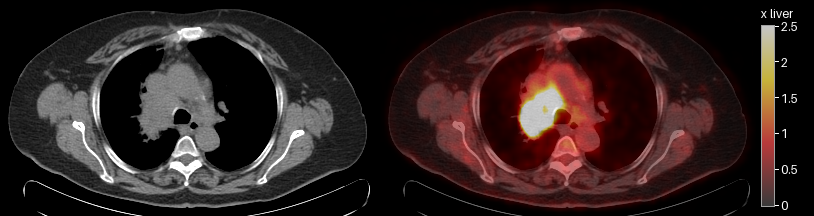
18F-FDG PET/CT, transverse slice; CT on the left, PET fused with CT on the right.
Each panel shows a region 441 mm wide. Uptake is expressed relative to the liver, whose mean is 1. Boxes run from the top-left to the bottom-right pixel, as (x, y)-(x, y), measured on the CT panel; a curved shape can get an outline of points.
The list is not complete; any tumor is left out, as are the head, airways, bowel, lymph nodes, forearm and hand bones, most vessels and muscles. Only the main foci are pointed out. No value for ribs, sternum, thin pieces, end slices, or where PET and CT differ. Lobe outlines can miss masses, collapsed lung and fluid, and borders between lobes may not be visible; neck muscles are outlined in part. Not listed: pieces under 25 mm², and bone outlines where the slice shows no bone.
Thoracic level.
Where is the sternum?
At (178, 27)-(202, 40).
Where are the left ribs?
At (240, 41)-(263, 63) and (276, 86)-(282, 114) and (247, 139)-(273, 170).
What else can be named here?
Upper lobe of the left lung: (188, 37)-(276, 144); about 0.2 x liver
Right ribs: (114, 49)-(133, 64) and (93, 90)-(99, 125) and (105, 147)-(135, 173)
Right paraspinal muscles: (155, 171)-(182, 186); about 0.4 x liver
Upper lobe of the right lung: (100, 47)-(177, 168); about 0.3 x liver
Left scapula: outline (296, 130) (301, 130) (303, 133) (291, 141) (283, 157) (267, 172) (266, 180) (259, 183) (258, 180) (284, 153) (291, 134)
Left paraspinal muscles: (191, 171)-(217, 186); about 0.3 x liver
Lower lobe of the left lung: (206, 138)-(264, 170); about 0.3 x liver
Right scapula: outline (74, 121) (83, 124) (86, 144) (101, 161) (105, 171) (111, 176) (112, 181) (107, 181) (101, 177) (103, 169) (98, 159) (86, 147) (82, 133) (73, 125)
Vertebra: (175, 137)-(197, 156) and (170, 162)-(201, 178); about 1.0 x liver
Aorta: (168, 64)-(195, 92) and (195, 127)-(219, 151); about 0.7 x liver
Increased uptake in the chest, right of the midline, next to the upper lobe of the right lung and the aorta covers (139, 85)-(186, 137) (peak above the display maximum of 2.5 x liver).